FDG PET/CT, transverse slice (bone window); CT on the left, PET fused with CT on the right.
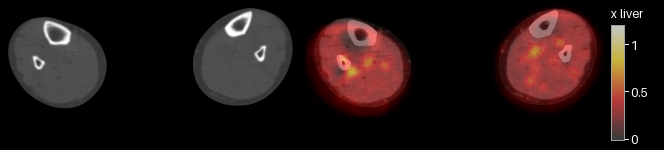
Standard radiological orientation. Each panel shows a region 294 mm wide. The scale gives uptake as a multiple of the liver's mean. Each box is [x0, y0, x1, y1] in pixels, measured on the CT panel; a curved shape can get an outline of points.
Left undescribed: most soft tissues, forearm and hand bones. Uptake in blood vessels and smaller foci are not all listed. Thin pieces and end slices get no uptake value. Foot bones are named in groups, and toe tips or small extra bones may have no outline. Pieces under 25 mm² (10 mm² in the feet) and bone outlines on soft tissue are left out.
The slice passes through the lower legs.
On this slice:
- Left fibula: [254, 45, 266, 61]
- Right fibula: [32, 55, 44, 69]
- Left tibia: [224, 11, 252, 37]; mean uptake 0.2 times the liver's
- Right tibia: [42, 20, 71, 45]; mean uptake 0.2 times the liver's